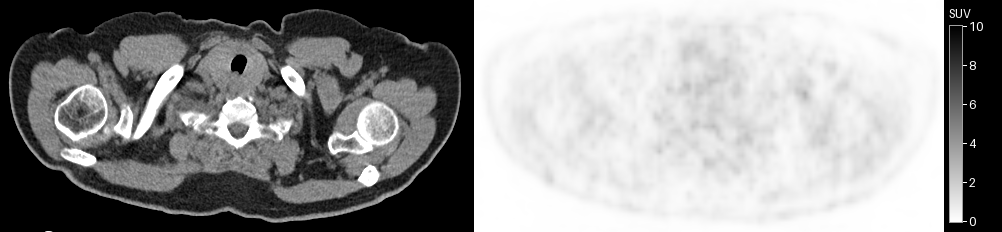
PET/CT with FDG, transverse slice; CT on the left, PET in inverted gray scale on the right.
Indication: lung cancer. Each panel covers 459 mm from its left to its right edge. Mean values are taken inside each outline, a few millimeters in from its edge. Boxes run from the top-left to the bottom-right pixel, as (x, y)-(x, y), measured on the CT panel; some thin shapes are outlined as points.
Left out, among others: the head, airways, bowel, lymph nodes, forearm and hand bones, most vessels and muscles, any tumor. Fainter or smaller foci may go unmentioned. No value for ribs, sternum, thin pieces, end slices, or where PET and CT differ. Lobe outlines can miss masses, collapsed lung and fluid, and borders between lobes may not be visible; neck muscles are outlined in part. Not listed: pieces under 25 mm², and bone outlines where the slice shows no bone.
Lower neck and top of the chest.
| Structure | Location | Uptake |
|---|---|---|
| left thyroid lobe | (245, 51)-(266, 84) | SUVmean 1.6 |
| right thyroid lobe | (211, 51)-(233, 86) | SUVmean 1.1 |
| left deep back muscles | (243, 139)-(271, 172) | SUVmean 1.2 |
| right deep back muscles | (196, 138)-(229, 166) | SUVmean 1.1 |
| left clavicle | (282, 67)-(305, 98) | SUVmean 0.9 |
| right clavicle | outline (174, 66) (181, 68) (179, 79) (161, 102) (147, 130) (128, 141) (158, 82) | SUVmean 0.6 |
| left humerus | (356, 101)-(399, 147) | SUVmean 0.7 |
| right humerus | (55, 84)-(106, 141) | SUVmean 0.6 |
| left scapula | (328, 131)-(373, 153) and (359, 165)-(380, 185) | SUVmean 1.2 |
| right scapula | (103, 107)-(132, 140) and (62, 147)-(94, 165) | SUVmean 0.9 |
| vertebrae (parts of two levels) | (223, 98)-(255, 118) and outline (221, 114) (229, 121) (225, 126) (233, 139) (242, 139) (246, 135) (250, 127) (246, 122) (255, 116) (256, 124) (271, 125) (282, 137) (280, 140) (252, 137) (236, 147) (217, 133) (196, 132) (196, 124) (219, 121) | SUVmean 1.5 |
| right rib | (183, 113)-(205, 124) | - |
| left rib | (278, 122)-(291, 131) | - |